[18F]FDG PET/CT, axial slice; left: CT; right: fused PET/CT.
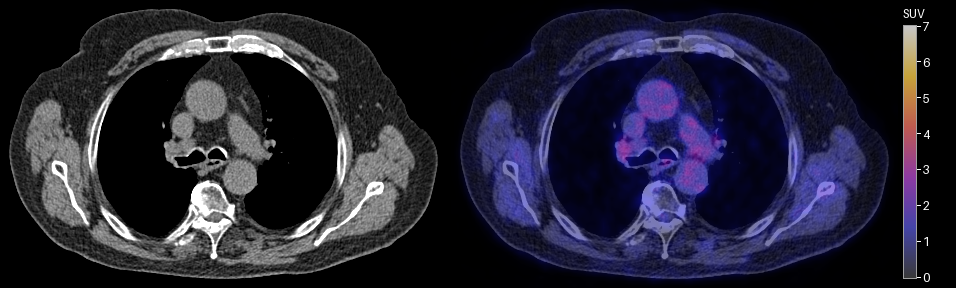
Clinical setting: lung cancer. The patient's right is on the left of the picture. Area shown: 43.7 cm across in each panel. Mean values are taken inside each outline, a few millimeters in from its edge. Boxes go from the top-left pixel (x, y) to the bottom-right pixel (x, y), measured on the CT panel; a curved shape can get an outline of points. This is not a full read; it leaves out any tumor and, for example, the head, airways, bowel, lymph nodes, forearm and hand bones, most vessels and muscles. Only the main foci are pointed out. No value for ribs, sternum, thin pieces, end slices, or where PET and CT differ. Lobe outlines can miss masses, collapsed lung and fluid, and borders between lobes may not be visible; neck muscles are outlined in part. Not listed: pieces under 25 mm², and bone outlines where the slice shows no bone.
Chest.
[{"structure": "left lower lobe", "location": "(245, 179) to (324, 227)", "uptake": "SUVmean 0.4"}, {"structure": "right lower lobe", "location": "(108, 168) to (196, 235)", "uptake": "SUVmean 0.4"}, {"structure": "left upper lobe", "location": "(233, 54) to (336, 192)", "uptake": "SUVmean 0.4"}, {"structure": "right upper lobe", "location": "(97, 57) to (207, 198)", "uptake": "SUVmean 0.3"}, {"structure": "aorta", "location": "(187, 82) to (226, 121) and (223, 159) to (256, 195)", "uptake": "SUVmean 1.9"}, {"structure": "pulmonary artery", "location": "(228, 114) to (261, 158) and (180, 142) to (192, 150)", "uptake": "SUVmean 1.9"}, {"structure": "left deep back muscles", "location": "(220, 231) to (259, 255)", "uptake": "SUVmean 0.7"}, {"structure": "right deep back muscles", "location": "(176, 236) to (209, 256)", "uptake": "SUVmean 0.8"}, {"structure": "left scapula", "location": "outline (374, 181) (382, 183) (382, 191) (365, 199) (352, 217) (315, 244) (328, 228) (337, 226) (352, 212) (364, 197) (367, 186)"}, {"structure": "right scapula", "location": "outline (54, 161) (63, 162) (66, 165) (68, 185) (87, 222) (73, 206) (64, 181) (52, 171) (51, 166)", "uptake": "SUVmean 0.9"}, {"structure": "sternum", "location": "(201, 37) to (233, 51)"}, {"structure": "vertebrae (parts of two levels)", "location": "(191, 182) to (230, 215) and (194, 217) to (226, 227) and outline (227, 220) (230, 220) (232, 224) (216, 242) (216, 256) (213, 258) (211, 256) (213, 242) (211, 237) (202, 230) (202, 226) (219, 225) and (180, 234) to (192, 244)", "uptake": "SUVmean 0.9"}, {"structure": "right ribs", "location": "outline (108, 96) (109, 101) (99, 128) (95, 164) (91, 170) (88, 156) (91, 131) (97, 114) and outline (102, 208) (121, 222) (130, 235) (136, 239) (120, 235) (103, 215) and (166, 208) to (194, 243)"}, {"structure": "left ribs", "location": "(286, 57) to (307, 76) and (337, 134) to (346, 185) and (288, 214) to (321, 238)"}]